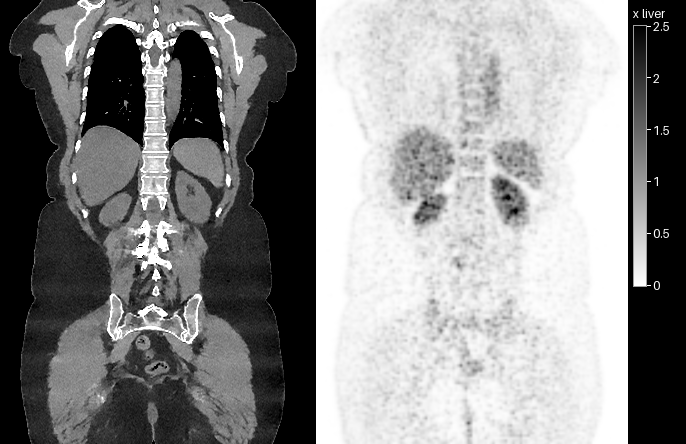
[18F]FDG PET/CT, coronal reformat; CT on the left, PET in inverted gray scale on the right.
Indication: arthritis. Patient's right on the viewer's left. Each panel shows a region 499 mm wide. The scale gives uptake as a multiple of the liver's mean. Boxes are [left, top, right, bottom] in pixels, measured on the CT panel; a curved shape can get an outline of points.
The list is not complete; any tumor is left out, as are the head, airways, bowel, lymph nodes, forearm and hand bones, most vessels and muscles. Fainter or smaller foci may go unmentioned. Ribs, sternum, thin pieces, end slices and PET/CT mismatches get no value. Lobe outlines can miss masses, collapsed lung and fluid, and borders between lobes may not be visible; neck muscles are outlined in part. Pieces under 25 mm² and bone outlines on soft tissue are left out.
The plane lies in the back part of the trunk.
Left kidney, [175, 170, 210, 223], mean uptake 1.4 times the liver's. Right kidney, [98, 191, 131, 225], mean uptake 1.5 times the liver's. The liver is at [76, 125, 139, 204], mean uptake on this slice 1.0 times the whole liver's mean. Left lower lobe, [169, 36, 223, 147], mean uptake 0.3 times the liver's. The right lower lobe is at [82, 49, 144, 144], mean uptake 0.3 times the liver's. Left upper lobe: [180, 29, 204, 42]. The right upper lobe is at [93, 25, 137, 60], mean uptake 0.2 times the liver's. The spleen is at [173, 138, 223, 185], mean uptake 0.9 times the liver's. The aorta is at [166, 56, 181, 122], mean uptake 1.0 times the liver's. Left deep back muscles, [163, 244, 198, 300] and [158, 0, 177, 29], mean uptake 0.2 times the liver's. The right deep back muscles are at [110, 256, 147, 304] and [132, 0, 153, 30], mean uptake 0.2 times the liver's. Left gluteus maximus [194, 316, 253, 442]: mean uptake 0.2 times the liver's. The right gluteus maximus is at [49, 309, 105, 443], mean uptake 0.2 times the liver's. Left gluteus medius at [200, 304, 209, 320]. The left psoas is at [169, 206, 175, 222]. Right psoas at [131, 201, 139, 225]. Left ilium, [182, 294, 201, 343], mean uptake 0.5 times the liver's. The right ilium is at [107, 293, 123, 340], mean uptake 0.6 times the liver's. The right ischium is at [97, 394, 103, 402]. The sacrum is at [118, 304, 184, 339], mean uptake 0.6 times the liver's. Left scapula, outline 210,11 216,15 233,15 233,17 225,21 224,25 234,36 237,54 242,56 242,68 238,73 233,40 220,21 211,17, mean uptake 0.4 times the liver's. The right scapula is at outline 77,0 87,0 89,3 98,3 103,0 100,5 91,8 76,25 73,47 66,64 66,45 73,39 75,25 85,13 85,9, mean uptake 0.4 times the liver's. Vertebrae (parts of 17 levels), [154, 5, 157, 13] and [153, 19, 158, 27] and [136, 23, 143, 33] and [166, 23, 172, 33] and [146, 30, 163, 40] and [155, 40, 167, 48] and [143, 41, 152, 48] and [144, 54, 164, 70] and [144, 71, 163, 87] and [145, 88, 163, 102] and [144, 104, 165, 118] and [144, 121, 166, 135] and [143, 138, 168, 152] and [141, 155, 167, 172] and [140, 176, 167, 194] and [141, 196, 153, 209] and [157, 196, 166, 209] and [139, 221, 148, 235] and [157, 221, 175, 248] and [138, 238, 148, 252] and [162, 239, 168, 250] and [141, 248, 167, 267] and [168, 261, 170, 268] and [141, 265, 143, 270] and [152, 269, 159, 280] and [152, 286, 158, 295], mean uptake 0.6 times the liver's. Right ribs at [103, 19, 135, 29] and [92, 31, 100, 39] and [136, 39, 140, 44] and [86, 48, 93, 58] and [141, 53, 144, 62] and [83, 68, 89, 77] and [142, 68, 144, 74] and [82, 88, 86, 99] and [80, 113, 84, 123] and [75, 140, 79, 152] and [72, 174, 75, 183] and [82, 210, 85, 218]. Left ribs at [174, 21, 198, 28] and [202, 31, 213, 39] and [169, 39, 174, 45] and [210, 46, 217, 57] and [164, 53, 168, 62] and [216, 66, 220, 78] and [216, 88, 221, 100] and [220, 114, 224, 125] and [224, 141, 228, 153] and [226, 175, 229, 187] and [216, 208, 221, 215].
Increased uptake in or close to the left kidney lies at [185, 183, 190, 189], [186, 194, 193, 199] and [194, 208, 201, 213]; brightest of these: peak over 2.5 x liver, where the scale ends. Increased uptake in or close to the right kidney lies at [107, 201, 111, 205]; peak uptake 2.4 times the liver's mean.